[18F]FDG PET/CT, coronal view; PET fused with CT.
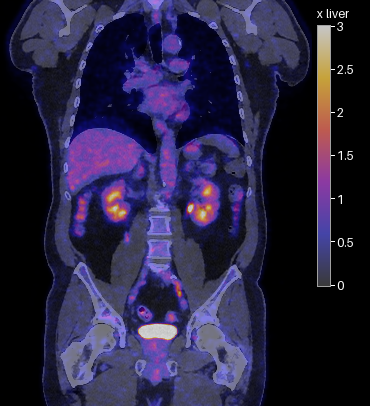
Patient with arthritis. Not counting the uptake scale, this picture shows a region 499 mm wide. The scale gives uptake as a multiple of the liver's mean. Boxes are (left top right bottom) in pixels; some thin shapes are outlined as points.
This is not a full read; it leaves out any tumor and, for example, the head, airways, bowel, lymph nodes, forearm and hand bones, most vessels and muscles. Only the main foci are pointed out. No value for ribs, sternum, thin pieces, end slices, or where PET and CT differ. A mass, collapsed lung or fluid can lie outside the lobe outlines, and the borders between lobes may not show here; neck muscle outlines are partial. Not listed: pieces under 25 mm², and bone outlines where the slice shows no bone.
The plane lies in the middle of the trunk.
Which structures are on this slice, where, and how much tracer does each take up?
| Structure | Location | Uptake |
|---|---|---|
| left adrenal gland | (186 161 192 170) | - |
| right adrenal gland | (133 160 142 178) | - |
| urinary bladder | (138 324 174 339) | peak over 3 x liver, where the scale ends |
| left kidney | (189 176 219 225) | mean uptake 1.7 times the liver's |
| right kidney | (101 179 128 220) | mean uptake 1.8 times the liver's |
| liver | (67 127 141 194) | mean uptake on this slice 1.0 times the whole liver's mean |
| left lower lobe | (175 89 243 146) | mean uptake 0.2 times the liver's |
| right lower lobe | (70 91 155 151) | mean uptake 0.2 times the liver's |
| right middle lobe | (80 82 126 94) | - |
| left upper lobe | (175 14 234 99) | mean uptake 0.2 times the liver's |
| right upper lobe | (80 14 145 85) | mean uptake 0.2 times the liver's |
| pancreas | (202 162 216 175) | mean uptake 0.7 times the liver's |
| spleen | (196 134 238 156) | - |
| stomach | (183 145 200 159) | mean uptake 0.9 times the liver's |
| left atrium | (144 87 175 113) | mean uptake 0.9 times the liver's |
| aorta | (159 130 174 189) and (164 36 181 51) | mean uptake 0.9 times the liver's |
| left iliac artery | (171 272 181 289) | - |
| left iliac vein | (159 271 170 285) and (180 297 187 309) | mean uptake 0.9 times the liver's |
| right iliac vein | outline 144,264 147,266 147,273 137,286 134,299 132,303 129,304 127,303 129,294 136,285 141,267 | - |
| portal and splenic vein | (200 162 207 166) | - |
| pulmonary artery | (129 69 160 88) and (169 60 184 71) | mean uptake 0.8 times the liver's |
| left gluteus maximus | (229 402 234 405) | - |
| left gluteus medius | (229 279 246 339) | mean uptake 0.2 times the liver's |
| right gluteus medius | (57 277 79 344) | mean uptake 0.2 times the liver's |
| left gluteus minimus | (218 290 235 340) | mean uptake 0.2 times the liver's |
| right gluteus minimus | (73 282 92 335) | mean uptake 0.2 times the liver's |
| left iliopsoas | outline 177,214 184,240 193,242 199,250 201,266 203,267 203,284 205,285 207,282 217,279 223,271 226,271 217,289 195,309 191,309 188,304 174,259 173,241 175,234 172,229 172,219 | mean uptake 0.1 times the liver's |
| right iliopsoas | (91 217 143 311) | mean uptake 0.2 times the liver's |
| left ilium and acetabulum | outline 231,265 237,266 240,275 226,287 221,295 215,312 219,324 216,328 207,325 198,331 194,331 190,335 189,346 186,346 186,330 191,316 222,283 | mean uptake 0.5 times the liver's |
| left inferior pubic (ischiopubic) ramus | (166 359 177 375) | mean uptake 0.4 times the liver's |
| right ilium and acetabulum | outline 79,261 82,261 86,266 95,288 120,316 125,329 125,343 123,346 119,345 119,336 113,331 101,326 100,328 97,326 95,328 93,324 95,310 90,292 73,271 | mean uptake 0.5 times the liver's |
| right pubic bone | (135 359 144 374) | mean uptake 0.5 times the liver's |
| left femur | (196 325 246 389) | mean uptake 0.2 times the liver's |
| right femur | (61 325 115 386) | mean uptake 0.2 times the liver's |
| left scapula | outline 252,0 259,0 249,11 249,19 256,25 256,33 247,31 243,15 230,6 243,10 | mean uptake 0.3 times the liver's |
| right scapula | outline 52,0 62,0 71,10 82,6 70,17 69,29 66,35 58,35 58,30 65,25 65,14 57,2 | mean uptake 0.3 times the liver's |
| vertebrae (parts of five levels) | (147 0 162 6) and outline 154,194 159,194 157,197 157,198 158,199 158,200 159,201 160,201 161,202 162,202 162,203 164,206 167,206 167,209 164,209 163,210 157,210 156,209 155,210 154,209 149,209 150,209 152,206 155,206 156,205 157,205 159,203 159,202 158,201 158,199 157,198 156,198 156,197 155,196 154,196 and (147 216 170 234) and (147 239 170 258) and (147 264 167 270) | mean uptake 0.7 times the liver's |
| right ribs | (112 12 123 18) and (96 25 103 31) and (85 42 91 50) and (80 61 84 69) and (76 80 79 88) and (74 97 79 106) and (70 115 74 125) and (65 136 69 146) and (63 162 67 171) and (65 192 69 199) | - |
| left ribs | (188 11 199 16) and (208 22 217 28) and (222 40 228 45) and (229 56 234 64) and (235 76 239 84) and (237 91 241 101) and (239 109 243 119) and (243 131 246 141) and (247 156 250 165) and (247 189 250 196) | - |
On PET there is increased uptake at (187 204 192 211), (197 205 210 220) and (203 186 210 194), in or next to the left kidney (brightest of these: peak over 3 x liver, where the scale ends). On PET there is increased uptake at (107 191 119 201) and (108 205 125 216), in or next to the right kidney (brightest of these: peak over 3 x liver, where the scale ends).